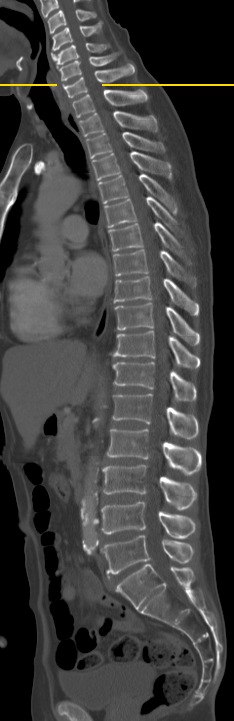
Sagittal CT along the spine; the yellow line, broken over the vertebra, marks the level of the next picture.
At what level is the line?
Level: C7.
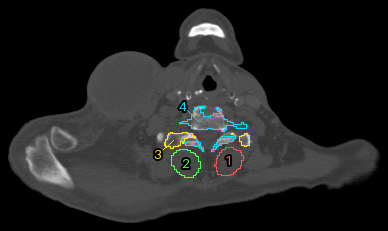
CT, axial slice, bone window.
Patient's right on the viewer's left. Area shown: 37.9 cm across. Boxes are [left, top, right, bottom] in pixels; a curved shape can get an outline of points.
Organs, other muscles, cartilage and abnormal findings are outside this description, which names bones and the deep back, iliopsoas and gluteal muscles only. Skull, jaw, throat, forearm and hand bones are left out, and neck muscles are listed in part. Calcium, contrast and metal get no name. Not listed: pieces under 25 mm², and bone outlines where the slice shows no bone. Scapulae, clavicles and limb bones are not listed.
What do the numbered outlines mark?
1: left deep back muscles (part)
2: right deep back muscles (part)
3: T1 vertebra
4: C7 vertebra
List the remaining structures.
Right 1st rib: [157, 133, 164, 141]